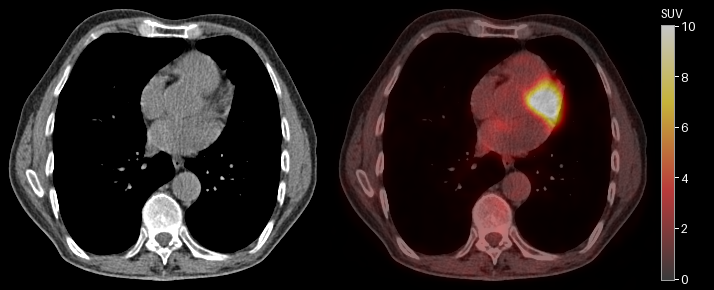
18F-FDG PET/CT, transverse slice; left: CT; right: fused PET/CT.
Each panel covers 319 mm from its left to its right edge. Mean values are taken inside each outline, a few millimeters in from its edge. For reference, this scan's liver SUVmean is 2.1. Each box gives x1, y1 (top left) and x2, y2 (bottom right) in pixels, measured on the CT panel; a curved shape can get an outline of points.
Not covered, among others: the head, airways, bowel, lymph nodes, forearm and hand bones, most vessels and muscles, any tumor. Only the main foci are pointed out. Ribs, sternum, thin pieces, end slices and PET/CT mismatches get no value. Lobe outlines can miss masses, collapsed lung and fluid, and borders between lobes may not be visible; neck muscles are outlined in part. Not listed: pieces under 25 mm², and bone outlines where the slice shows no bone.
Thoracic level.
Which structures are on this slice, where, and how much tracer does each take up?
| Structure | Location | Uptake |
|---|---|---|
| left lower lobe | x1=186 y1=139 x2=279 y2=251 | SUVmean 0.3, well below the liver |
| right lower lobe | x1=54 y1=136 x2=173 y2=254 | SUVmean 0.3, well below the liver |
| right middle lobe | x1=54 y1=33 x2=184 y2=158 | SUVmean 0.3, well below the liver |
| left upper lobe | x1=197 y1=36 x2=281 y2=143 | SUVmean 0.4, well below the liver |
| myocardium | x1=202 y1=92 x2=221 y2=114 | peak above SUV 10, the top of the scale |
| left atrium | x1=149 y1=116 x2=214 y2=154 | SUVmean 1.9, similar to the liver |
| right atrium | x1=137 y1=72 x2=165 y2=118 | SUVmean 1.5, below the liver |
| left ventricle | x1=195 y1=102 x2=202 y2=111 | - |
| right ventricle | x1=175 y1=52 x2=221 y2=92 | SUVmean 2.3, similar to the liver |
| aorta | x1=172 y1=172 x2=201 y2=203 and x1=168 y1=90 x2=187 y2=105 | SUVmean 1.6, below the liver |
| left deep back muscles | x1=169 y1=253 x2=211 y2=269 | SUVmean 1.0 |
| right deep back muscles | x1=129 y1=253 x2=159 y2=271 | SUVmean 1.2 |
| right scapula | x1=26 y1=170 x2=42 y2=195 | - |
| sternum | x1=149 y1=22 x2=190 y2=37 | - |
| vertebrae (parts of two levels) | x1=143 y1=193 x2=181 y2=246 and x1=148 y1=247 x2=176 y2=263 | - |
| right ribs | x1=54 y1=67 x2=68 y2=95 and x1=46 y1=115 x2=53 y2=135 and x1=46 y1=152 x2=53 y2=175 and x1=51 y1=190 x2=58 y2=218 and x1=126 y1=229 x2=146 y2=256 and x1=67 y1=238 x2=88 y2=258 | - |
| left ribs | x1=268 y1=66 x2=281 y2=95 and x1=282 y1=119 x2=288 y2=140 and x1=282 y1=152 x2=288 y2=172 and x1=277 y1=182 x2=284 y2=205 and x1=249 y1=223 x2=271 y2=252 and outline 182,227 198,246 226,257 210,259 194,254 180,236 | - |